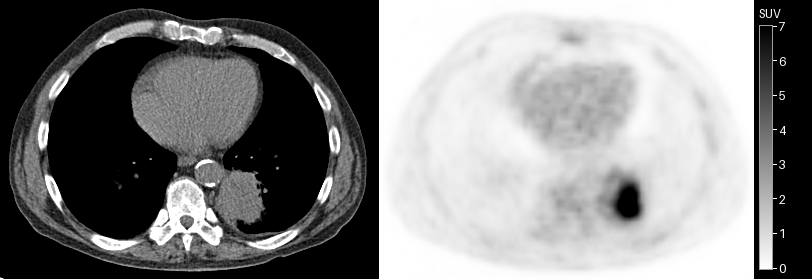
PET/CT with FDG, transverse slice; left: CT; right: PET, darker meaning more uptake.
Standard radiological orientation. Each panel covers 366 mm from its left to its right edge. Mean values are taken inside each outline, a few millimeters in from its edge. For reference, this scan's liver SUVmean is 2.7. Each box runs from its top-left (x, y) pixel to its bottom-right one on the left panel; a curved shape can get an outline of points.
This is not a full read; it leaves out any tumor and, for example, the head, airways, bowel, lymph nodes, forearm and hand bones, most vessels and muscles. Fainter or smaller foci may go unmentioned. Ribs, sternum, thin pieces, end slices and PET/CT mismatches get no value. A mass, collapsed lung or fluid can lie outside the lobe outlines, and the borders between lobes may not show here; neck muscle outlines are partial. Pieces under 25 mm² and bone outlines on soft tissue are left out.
Chest.
| Structure | Location | Uptake |
|---|---|---|
| left lower lobe | (224, 127) to (327, 233) | SUVmean about 0.7, well below the liver |
| right lower lobe | (48, 120) to (175, 236) | SUVmean about 0.6, well below the liver |
| right middle lobe | (48, 37) to (173, 143) | SUVmean about 0.5, well below the liver |
| left upper lobe | (237, 48) to (326, 135) | SUVmean about 0.4, well below the liver |
| myocardium | outline (237, 57) (255, 65) (261, 80) (261, 95) (247, 129) (227, 143) (217, 143) (214, 139) (235, 127) (247, 110) (253, 95) (250, 71) (241, 64) (227, 67) (189, 119) (185, 116) (185, 108) (211, 71) (225, 60) | SUVmean about 1.6, below the liver |
| left atrium | (177, 122) to (213, 150) | SUVmean about 1.9, below the liver |
| right atrium | (130, 82) to (184, 144) | SUVmean about 1.9, below the liver |
| left ventricle | (190, 65) to (252, 138) | SUVmean about 2.1, below the liver |
| right ventricle | (153, 56) to (227, 110) | SUVmean about 1.7, below the liver |
| aorta | (194, 159) to (224, 184) | SUVmean about 1.5, below the liver |
| left deep back muscles | (191, 237) to (239, 258) | SUVmean about 0.9 |
| right deep back muscles | (139, 237) to (183, 258) | SUVmean about 0.9 |
| sternum | (177, 26) to (207, 42) | - |
| vertebrae (parts of two levels) | (156, 179) to (218, 244) and (184, 234) to (190, 249) | SUVmean about 2.0 |
| right ribs | (96, 37) to (104, 47) and (50, 74) to (67, 98) and (39, 124) to (47, 150) and (45, 176) to (62, 212) and (149, 209) to (167, 238) and (94, 236) to (138, 249) | - |
| left ribs | (274, 48) to (295, 64) and (314, 85) to (330, 110) and (330, 128) to (338, 153) and (317, 177) to (330, 203) and (206, 209) to (221, 233) and (247, 231) to (295, 249) | - |
Focal uptake in the chest, left of the midline, next to the left lower lobe, at (230, 179) to (262, 221): peak over SUV 7, where the scale ends.